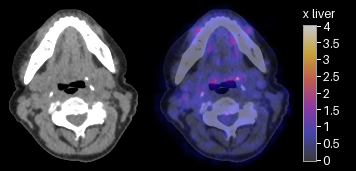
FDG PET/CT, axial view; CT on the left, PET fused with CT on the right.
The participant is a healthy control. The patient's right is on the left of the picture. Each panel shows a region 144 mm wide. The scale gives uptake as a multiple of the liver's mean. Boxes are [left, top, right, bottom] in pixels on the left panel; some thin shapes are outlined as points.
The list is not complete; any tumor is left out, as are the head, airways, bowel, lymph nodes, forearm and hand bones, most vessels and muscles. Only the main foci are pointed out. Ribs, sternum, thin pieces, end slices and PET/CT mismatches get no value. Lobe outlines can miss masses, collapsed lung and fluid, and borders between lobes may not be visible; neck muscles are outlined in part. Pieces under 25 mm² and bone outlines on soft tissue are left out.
Level of the middle cervical spine.
[{"structure": "cervical vertebra", "location": "[48, 98, 104, 138]", "uptake": "mean uptake 0.4 times the liver's"}]